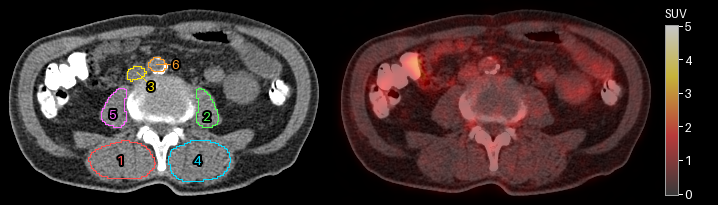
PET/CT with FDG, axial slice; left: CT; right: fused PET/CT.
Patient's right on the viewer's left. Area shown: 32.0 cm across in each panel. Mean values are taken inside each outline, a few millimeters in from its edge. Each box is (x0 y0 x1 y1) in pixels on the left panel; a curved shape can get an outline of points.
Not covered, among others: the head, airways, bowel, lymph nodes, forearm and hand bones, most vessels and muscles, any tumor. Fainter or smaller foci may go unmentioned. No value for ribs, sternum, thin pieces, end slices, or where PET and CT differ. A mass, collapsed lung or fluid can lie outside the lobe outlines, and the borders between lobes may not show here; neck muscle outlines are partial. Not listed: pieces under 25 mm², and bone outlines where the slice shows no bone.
The slice passes through the abdomen.
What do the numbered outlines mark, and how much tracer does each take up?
1: right deep back muscles, SUVmean about 0.5
2: left psoas, SUVmean about 0.7
3: inferior vena cava
4: left deep back muscles, SUVmean about 0.6
5: right psoas, SUVmean about 0.6
6: aorta
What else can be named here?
Vertebrae (parts of two levels): (127 99 140 118) and (184 108 192 119) and (136 126 147 138) and (175 128 184 139) and (144 131 178 170); SUVmean about 1.1